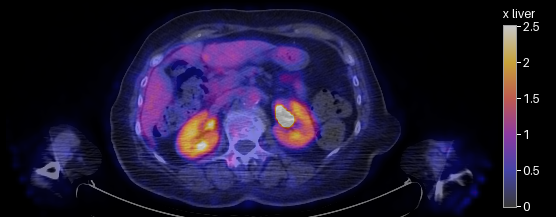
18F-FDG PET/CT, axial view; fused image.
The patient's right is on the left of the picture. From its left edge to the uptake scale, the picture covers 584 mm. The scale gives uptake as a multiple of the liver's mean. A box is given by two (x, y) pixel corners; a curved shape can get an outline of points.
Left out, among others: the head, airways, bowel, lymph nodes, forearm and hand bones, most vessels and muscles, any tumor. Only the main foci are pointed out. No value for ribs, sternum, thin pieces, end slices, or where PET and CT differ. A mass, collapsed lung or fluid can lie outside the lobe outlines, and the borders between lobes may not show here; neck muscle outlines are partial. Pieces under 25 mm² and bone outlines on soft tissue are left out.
The slice passes through the abdomen.
Left kidney (272, 100)-(314, 148): mean uptake 1.6 times the liver's. Right kidney (175, 112)-(218, 158): mean uptake 1.9 times the liver's. The liver is at outline (243, 40) (269, 42) (274, 47) (229, 67) (210, 66) (201, 57) (196, 63) (182, 58) (170, 60) (164, 71) (172, 81) (172, 96) (152, 127) (152, 141) (142, 127) (142, 110) (153, 69) (170, 58) (175, 51) (193, 42) (201, 42) (204, 49) (207, 45), here 0.9 times the whole liver's mean. Pancreas: outline (247, 67) (260, 67) (261, 68) (263, 68) (263, 70) (266, 73) (268, 73) (269, 74) (269, 77) (267, 77) (264, 73) (260, 73) (259, 72) (253, 72) (251, 73) (250, 75) (244, 75) (242, 79) (240, 79) (238, 81) (237, 84) (234, 86) (232, 86) (231, 87) (223, 87) (221, 86) (227, 87) (232, 84) (232, 81) (231, 80) (229, 79) (224, 79) (225, 77) (227, 77) (228, 76) (228, 72) (229, 71) (236, 71) (239, 73) (240, 72) (242, 72) (243, 71) (243, 69) (245, 69). Stomach (270, 48)-(309, 70) and (253, 54)-(263, 61): mean uptake 0.8 times the liver's. Aorta, (240, 87)-(260, 105), mean uptake 0.8 times the liver's. The inferior vena cava is at (216, 91)-(233, 104). The portal and splenic vein is at (221, 80)-(231, 86). Left deep back muscles (252, 157)-(307, 186): mean uptake 0.3 times the liver's. Right deep back muscles, (182, 164)-(240, 189), mean uptake 0.3 times the liver's. Left psoas: (265, 130)-(273, 145). The right psoas is at (220, 139)-(224, 146). The right humerus is at (37, 161)-(59, 178), mean uptake 0.1 times the liver's. Vertebra (211, 113)-(271, 166): mean uptake 0.8 times the liver's. Right ribs at (151, 57)-(160, 65) and (141, 77)-(146, 86) and (138, 95)-(141, 105) and (136, 121)-(140, 134) and (154, 153)-(164, 162). Left ribs: (349, 57)-(352, 62) and (353, 76)-(358, 85) and (357, 95)-(360, 103) and (355, 122)-(360, 134) and (328, 148)-(338, 155).
Increased uptake in or close to the left kidney lies at (275, 105)-(294, 126); peak above 2.5 times the liver's mean, the top of the scale. Increased uptake in or close to the right kidney lies at (185, 128)-(196, 137), (194, 140)-(207, 151) and (206, 120)-(213, 128); highest among them: peak above 2.5 times the liver's mean, the top of the scale.